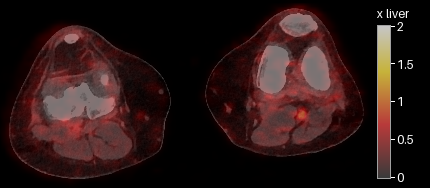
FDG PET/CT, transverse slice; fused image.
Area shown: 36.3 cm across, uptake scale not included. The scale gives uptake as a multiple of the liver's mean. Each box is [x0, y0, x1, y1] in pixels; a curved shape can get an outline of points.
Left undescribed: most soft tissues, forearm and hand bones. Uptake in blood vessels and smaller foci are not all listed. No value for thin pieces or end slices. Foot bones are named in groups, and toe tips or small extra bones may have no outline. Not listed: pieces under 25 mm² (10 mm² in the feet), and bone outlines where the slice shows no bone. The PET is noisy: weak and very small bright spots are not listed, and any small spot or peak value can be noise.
Knee region.
Anatomy and uptake:
Left femur: [258, 45, 289, 95] and [301, 47, 330, 92]; about 0.1 x liver
Right femur: [98, 68, 112, 86]
Left kneecap: [281, 13, 317, 35]; about 0.1 x liver
Right kneecap: [64, 33, 77, 41]
Right tibia: [43, 74, 115, 119]; about 0.1 x liver